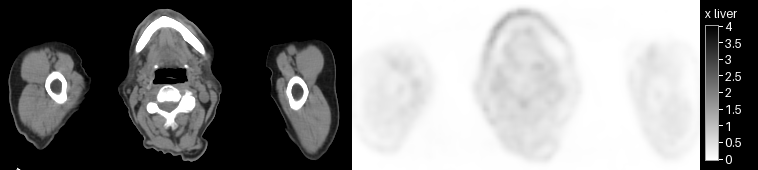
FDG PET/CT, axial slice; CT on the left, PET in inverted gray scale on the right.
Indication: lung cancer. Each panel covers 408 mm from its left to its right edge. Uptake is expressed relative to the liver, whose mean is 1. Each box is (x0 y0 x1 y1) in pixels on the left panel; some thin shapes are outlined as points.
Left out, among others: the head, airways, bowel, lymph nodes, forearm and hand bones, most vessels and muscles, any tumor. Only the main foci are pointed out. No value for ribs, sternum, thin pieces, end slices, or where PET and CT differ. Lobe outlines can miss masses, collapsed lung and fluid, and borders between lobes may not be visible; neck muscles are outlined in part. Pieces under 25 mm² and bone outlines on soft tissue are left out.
Level of the middle cervical spine.
[{"structure": "left humerus", "location": "(287 77 307 109)", "uptake": "mean uptake 0.3 times the liver's"}, {"structure": "right humerus", "location": "(46 72 66 103)", "uptake": "mean uptake 0.4 times the liver's"}, {"structure": "cervical vertebrae (parts of two levels)", "location": "(158 85 178 101) and (185 92 194 105) and outline 184,96 186,105 193,106 186,111 178,111 174,115 173,121 176,125 174,128 170,125 165,126 167,119 162,114 147,110 147,105 154,103 159,110 169,114 179,106", "uptake": "mean uptake 0.6 times the liver's"}]